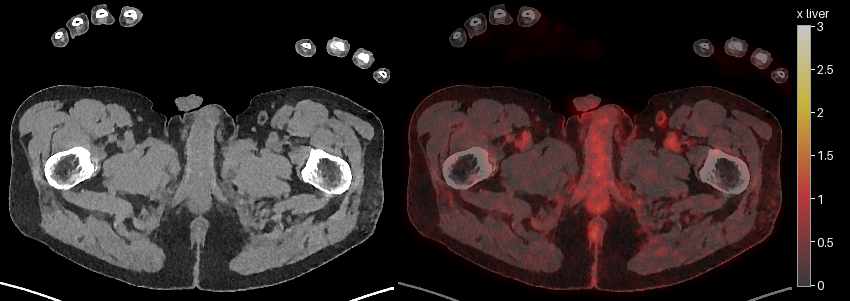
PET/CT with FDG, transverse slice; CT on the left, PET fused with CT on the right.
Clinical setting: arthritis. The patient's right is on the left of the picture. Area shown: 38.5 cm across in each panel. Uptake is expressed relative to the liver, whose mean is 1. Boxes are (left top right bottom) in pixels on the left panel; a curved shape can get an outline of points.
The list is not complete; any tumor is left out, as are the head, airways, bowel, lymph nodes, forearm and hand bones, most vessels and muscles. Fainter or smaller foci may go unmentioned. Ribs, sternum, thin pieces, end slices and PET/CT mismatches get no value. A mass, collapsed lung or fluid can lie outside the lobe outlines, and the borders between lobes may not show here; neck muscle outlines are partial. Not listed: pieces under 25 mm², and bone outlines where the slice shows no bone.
Upper thighs.
Outlined structures:
Left gluteus maximus: (234 204 355 273); mean uptake 0.3 times the liver's
Right gluteus maximus: (42 201 161 268); mean uptake 0.3 times the liver's
Left iliopsoas: (290 148 307 162)
Right iliopsoas: (93 151 100 157)
Left femur: (301 148 351 193); mean uptake 0.2 times the liver's
Right femur: (45 145 95 189); mean uptake 0.1 times the liver's